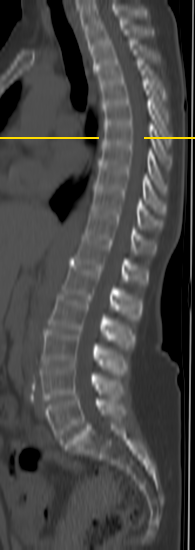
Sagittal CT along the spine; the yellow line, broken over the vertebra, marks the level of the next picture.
The line crosses the T7 vertebral body.
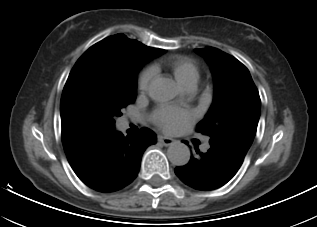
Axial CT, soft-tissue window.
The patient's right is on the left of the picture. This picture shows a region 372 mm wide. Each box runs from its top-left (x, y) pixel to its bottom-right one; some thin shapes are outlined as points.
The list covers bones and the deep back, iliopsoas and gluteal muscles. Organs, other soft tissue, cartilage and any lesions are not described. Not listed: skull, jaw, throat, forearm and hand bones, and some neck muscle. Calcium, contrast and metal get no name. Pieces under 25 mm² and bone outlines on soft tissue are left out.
Labeled structures:
Part of T6: (153, 198) to (157, 207)
T7 vertebra: (142, 150) to (169, 179) and (139, 185) to (183, 197)
Left 4th rib: (234, 54) to (252, 70)
Left 5th rib: (259, 88) to (266, 104)
Left 6th rib: (256, 119) to (263, 142)
Left 7th rib: outline (245, 160) (248, 160) (248, 164) (244, 172) (228, 191) (215, 196) (198, 195) (213, 192) (224, 186) (235, 176)
Right 4th rib: (85, 31) to (107, 48)
Right 5th rib: (57, 71) to (67, 90)
Right 6th rib: (54, 115) to (60, 141)
Right 7th rib: outline (65, 162) (92, 196) (86, 195) (75, 186) (65, 170) (63, 165)
Sternum: (149, 35) to (177, 49)
Left scapula: (255, 132) to (282, 164)
Right scapula: (32, 128) to (55, 159)
Left deep back muscles: (160, 194) to (191, 207)
Right deep back muscles: (121, 193) to (151, 207)